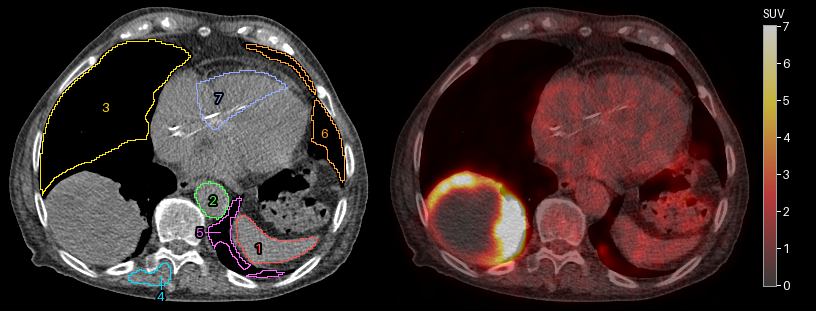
18F-FDG PET/CT, axial view; left: CT; right: fused PET/CT.
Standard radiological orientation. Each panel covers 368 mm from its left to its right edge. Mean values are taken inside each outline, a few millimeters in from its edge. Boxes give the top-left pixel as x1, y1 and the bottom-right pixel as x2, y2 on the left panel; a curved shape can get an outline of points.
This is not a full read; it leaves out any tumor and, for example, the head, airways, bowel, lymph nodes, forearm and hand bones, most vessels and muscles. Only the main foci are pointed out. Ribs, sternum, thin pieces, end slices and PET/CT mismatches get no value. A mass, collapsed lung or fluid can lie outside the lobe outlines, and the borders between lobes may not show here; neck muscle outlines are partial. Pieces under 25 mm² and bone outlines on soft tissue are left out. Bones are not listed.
Level of the lung bases and upper abdomen.
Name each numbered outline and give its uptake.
1: spleen, SUVmean 1.6
2: aorta, SUVmean 1.4
3: right middle lobe, SUVmean 0.2
4: right deep back muscles, SUVmean 0.8
5: left lower lobe
6: left upper lobe, SUVmean 0.4
7: right ventricle, SUVmean 1.1
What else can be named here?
Right lower lobe: outline 136,140 146,140 151,148 151,162 164,167 175,178 175,189 162,196 150,219 144,200 130,180 110,168 90,163 122,144; SUVmean 0.4
Myocardium: outline 286,89 292,90 307,106 310,113 307,131 281,172 270,179 251,179 243,172 264,166 293,139 302,119 299,106 292,100 277,100 222,143 216,130 256,101; SUVmean 1.2
Left atrium: x1=186 y1=147 x2=241 y2=175; SUVmean 1.6
Right atrium: x1=151 y1=76 x2=211 y2=160; SUVmean 1.3
Left ventricle: x1=223 y1=100 x2=301 y2=171; SUVmean 1.1
Inferior vena cava: x1=157 y1=152 x2=167 y2=160
Left deep back muscles: x1=180 y1=266 x2=228 y2=292; SUVmean 0.7
An area of increased uptake lies in the chest, right of the midline, covering x1=45 y1=170 x2=147 y2=267; peak above SUV 7, the top of the scale. Focal uptake in the chest, left of the midline, at x1=298 y1=195 x2=309 y2=205: peak SUV 3.1 in this picture. Focal uptake in the chest, left of the midline, at x1=285 y1=197 x2=291 y2=202: peak SUV 2.7 in this picture.